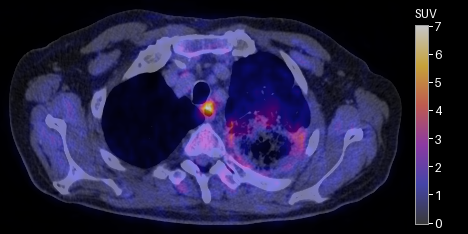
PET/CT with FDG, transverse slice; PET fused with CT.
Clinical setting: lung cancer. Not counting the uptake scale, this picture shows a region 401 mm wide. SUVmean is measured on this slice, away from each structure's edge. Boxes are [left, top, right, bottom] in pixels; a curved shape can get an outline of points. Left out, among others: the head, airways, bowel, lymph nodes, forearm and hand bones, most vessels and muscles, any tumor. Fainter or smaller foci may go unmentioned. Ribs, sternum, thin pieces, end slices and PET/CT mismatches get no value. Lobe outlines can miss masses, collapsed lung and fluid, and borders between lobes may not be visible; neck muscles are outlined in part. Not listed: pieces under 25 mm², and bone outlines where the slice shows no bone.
Chest.
Anatomy and uptake:
- Left upper lobe: [225, 54, 309, 129] and [236, 144, 264, 148]; SUVmean 1.1
- Right upper lobe: [104, 74, 203, 165]; SUVmean 0.4
- Left deep back muscles: [210, 180, 241, 202]; SUVmean 1.2
- Right deep back muscles: [162, 177, 198, 199]; SUVmean 1.5
- Right clavicle: [174, 58, 185, 68]
- Left scapula: outline 354,128 360,129 362,136 346,146 340,162 320,183 319,193 324,199 302,198 290,202 293,192 315,184 334,166 341,156 346,132; SUVmean 1.0
- Right scapula: outline 48,115 64,121 66,144 73,160 92,176 111,176 117,180 119,192 92,180 76,179 64,193 54,186 55,181 66,175 68,162 60,134 46,123; SUVmean 1.0
- Sternum: [172, 32, 233, 57]
- Vertebrae (parts of two levels): [185, 125, 224, 156] and [182, 160, 197, 168] and [210, 162, 238, 187] and [182, 165, 209, 201] and [170, 169, 184, 182]; SUVmean 2.1
- Right ribs: [124, 40, 167, 78] and [91, 89, 104, 118] and [102, 151, 124, 168] and [156, 168, 168, 177]
- Left ribs: [241, 34, 255, 56] and [282, 53, 306, 93] and [305, 131, 317, 155] and outline 226,155 259,176 289,182 280,189 264,189 246,177 240,181 227,164
There is a focus of increased uptake in the chest, near the midline, next to the right upper lobe (peak above SUV 7, the top of the scale), at [199, 99, 216, 117]. There is a focus of increased uptake in the chest, left of the midline, next to the left upper lobe (peak SUV 3.9 in this picture), at [227, 120, 234, 145]. A focus of increased uptake lies in the chest, left of the midline, next to the left upper lobe and a left rib, at [292, 130, 304, 149]; peak SUV 3.8 in this picture.